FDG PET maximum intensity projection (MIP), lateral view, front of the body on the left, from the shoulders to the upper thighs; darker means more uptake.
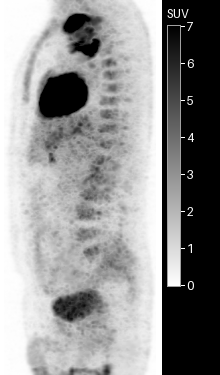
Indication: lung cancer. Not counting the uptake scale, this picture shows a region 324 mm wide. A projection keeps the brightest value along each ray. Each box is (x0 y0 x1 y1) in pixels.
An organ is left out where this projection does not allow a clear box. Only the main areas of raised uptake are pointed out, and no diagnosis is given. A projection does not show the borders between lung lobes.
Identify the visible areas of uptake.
Visible uptake, head to foot:
- Heart: (32 67 96 128); peak above the display maximum of SUV 7
- Bladder: (49 287 106 327); SUV up to 6.7 here
- Kidney region: (71 154 122 222); SUV up to 5.4 here
Increased uptake at the level of the chest covers (59 11 105 64) (peak above the display maximum of SUV 7). There is a focus of increased uptake at the level of the region below the hip bones (SUV up to 6.0 here), at (101 365 109 374). There is a focus of increased uptake at the level of the region below the hip bones (SUV up to 5.5 here), at (68 368 76 374). A focus of increased uptake lies at the level of the chest, at (86 61 96 69); SUV up to 4.0 here.